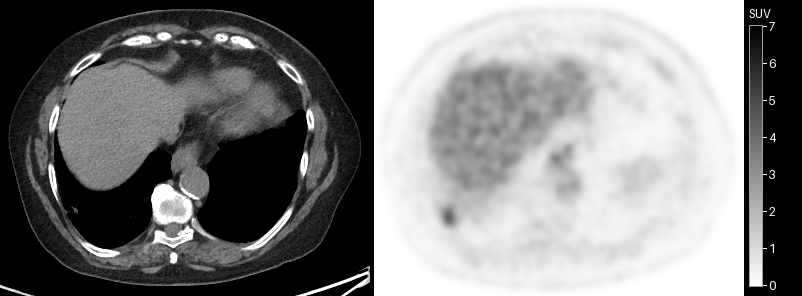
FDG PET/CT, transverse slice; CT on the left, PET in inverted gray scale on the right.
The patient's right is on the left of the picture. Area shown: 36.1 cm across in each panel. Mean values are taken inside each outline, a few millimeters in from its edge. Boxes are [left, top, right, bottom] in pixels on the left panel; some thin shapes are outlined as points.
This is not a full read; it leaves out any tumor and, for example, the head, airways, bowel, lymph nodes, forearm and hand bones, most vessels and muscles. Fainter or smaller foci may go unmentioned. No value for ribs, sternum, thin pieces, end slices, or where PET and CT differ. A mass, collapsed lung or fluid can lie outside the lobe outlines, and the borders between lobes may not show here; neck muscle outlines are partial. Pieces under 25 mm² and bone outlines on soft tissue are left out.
Lower chest and upper abdomen.
| Structure | Location | Uptake |
|---|---|---|
| liver | [59, 63, 202, 188] | SUVmean about 3.0 |
| left lower lobe | [199, 112, 305, 241] | SUVmean about 0.7 |
| right lower lobe | [55, 142, 170, 247] | SUVmean about 1.0 outside the focus |
| myocardium | [220, 83, 274, 144] | SUVmean about 0.5 |
| right ventricle | [211, 69, 250, 101] | - |
| aorta | [179, 166, 208, 197] | SUVmean about 2.1 |
| inferior vena cava | [160, 123, 178, 142] | SUVmean about 2.3 |
| left deep back muscles | [179, 243, 229, 263] | SUVmean about 0.8 |
| right deep back muscles | [123, 246, 167, 265] | SUVmean about 0.8 |
| vertebrae (parts of three levels) | [160, 190, 190, 208] and [153, 204, 190, 224] and [182, 228, 190, 233] and outline 189,233 191,233 191,239 173,247 158,242 151,244 144,250 144,246 151,243 157,234 175,238 and [170, 252, 176, 262] | - |
| right ribs | [70, 54, 96, 76] and [49, 107, 57, 133] and [49, 165, 57, 201] and [84, 244, 119, 256] | - |
| left ribs | [282, 64, 302, 84] and [306, 111, 313, 130] and [300, 154, 306, 177] and outline 289,211 290,213 285,222 265,243 256,248 242,250 257,242 and [191, 219, 208, 236] | - |
There is a focus of increased uptake in the right lower lobe (peak SUV 4.4 in this picture), at [73, 213, 77, 220].